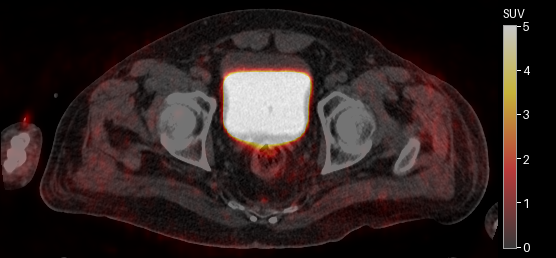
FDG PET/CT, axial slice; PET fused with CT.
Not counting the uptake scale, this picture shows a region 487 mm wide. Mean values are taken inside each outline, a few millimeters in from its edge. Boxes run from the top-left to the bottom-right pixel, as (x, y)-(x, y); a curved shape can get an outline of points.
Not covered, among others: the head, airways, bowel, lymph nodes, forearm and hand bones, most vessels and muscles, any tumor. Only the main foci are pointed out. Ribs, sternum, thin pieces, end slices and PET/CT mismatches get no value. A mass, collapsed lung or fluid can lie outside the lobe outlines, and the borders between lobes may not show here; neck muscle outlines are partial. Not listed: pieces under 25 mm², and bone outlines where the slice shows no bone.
The slice passes through the pelvis.
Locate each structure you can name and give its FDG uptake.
Urinary bladder (270, 56)-(301, 72) and (267, 78)-(279, 86): peak above SUV 5, the top of the scale. Left external iliac or femoral artery: (337, 71)-(347, 81). Right external iliac or femoral artery at (191, 67)-(202, 77). The left external iliac or femoral vein is at (324, 75)-(336, 87). The right external iliac or femoral vein is at (200, 70)-(211, 83). Left gluteus maximus outline (431, 167) (445, 167) (450, 171) (451, 186) (444, 194) (368, 198) (346, 204) (313, 223) (289, 223) (295, 213) (340, 185) (363, 179) (408, 178): SUVmean 0.3. The right gluteus maximus is at outline (92, 155) (99, 156) (126, 175) (171, 179) (191, 185) (233, 210) (237, 221) (234, 224) (217, 223) (176, 201) (157, 195) (120, 194) (86, 186) (80, 175), SUVmean 0.3. The right gluteus medius is at (87, 104)-(128, 161), SUVmean 0.4. The right gluteus minimus is at outline (129, 107) (134, 108) (137, 120) (156, 147) (154, 149) (141, 144) (124, 126) (123, 118), SUVmean 0.3. Left iliopsoas (343, 71)-(388, 98): SUVmean 0.2. Right iliopsoas (147, 64)-(197, 90): SUVmean 0.1. The left ilium and acetabulum are at (318, 92)-(370, 174), SUVmean 0.0. Right ilium and acetabulum, (161, 91)-(215, 169), SUVmean 0.1. The sacrum is at outline (230, 201) (240, 204) (245, 209) (283, 212) (288, 207) (297, 208) (291, 212) (278, 212) (275, 222) (270, 222) (268, 215) (266, 217) (256, 215) (255, 220) (250, 219) (248, 211) (232, 208) (229, 205). Left femur (335, 107)-(376, 144) and (394, 138)-(419, 173): SUVmean 0.0. Right femur (158, 105)-(195, 140): SUVmean 0.0.
Increased uptake in or close to the urinary bladder lies at (223, 72)-(310, 145); peak above SUV 5, the top of the scale.
Further areas of uptake in the abdomen or pelvis: (223, 109)-(229, 132) and (223, 74)-(231, 89); highest among them: peak above SUV 5, the top of the scale.